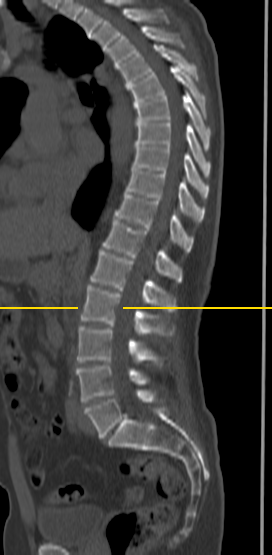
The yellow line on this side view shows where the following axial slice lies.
Level: L2.
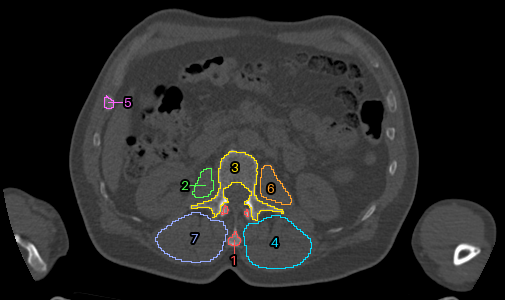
Transverse CT slice, bone window.
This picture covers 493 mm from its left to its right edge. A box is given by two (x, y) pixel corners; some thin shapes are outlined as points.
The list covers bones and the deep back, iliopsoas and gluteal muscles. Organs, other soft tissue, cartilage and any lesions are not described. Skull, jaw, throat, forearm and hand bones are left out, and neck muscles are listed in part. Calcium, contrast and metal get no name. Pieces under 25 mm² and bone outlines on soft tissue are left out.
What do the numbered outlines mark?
1: L1
2: right psoas muscle
3: L2
4: left paraspinal muscles
5: right rib 9
6: left psoas muscle
7: right paraspinal muscles
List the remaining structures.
Left rib 8: (388, 97)-(396, 111)
Left rib 9: (386, 128)-(394, 139)
Left rib 10: (389, 160)-(396, 173)
Left rib 11: (361, 205)-(374, 219)
Left rib 12: (331, 228)-(342, 231)
Right rib 10: (94, 132)-(99, 145)
Right rib 11: (100, 181)-(106, 197)
Left humerus: (453, 242)-(480, 266)
Right humerus: (17, 235)-(45, 271)